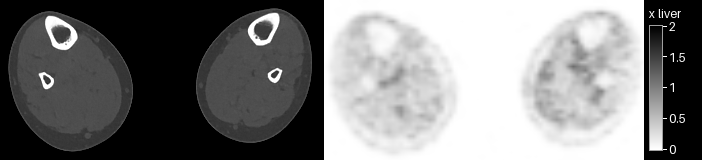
FDG PET/CT, transverse slice (bone window); CT on the left, PET in inverted gray scale on the right.
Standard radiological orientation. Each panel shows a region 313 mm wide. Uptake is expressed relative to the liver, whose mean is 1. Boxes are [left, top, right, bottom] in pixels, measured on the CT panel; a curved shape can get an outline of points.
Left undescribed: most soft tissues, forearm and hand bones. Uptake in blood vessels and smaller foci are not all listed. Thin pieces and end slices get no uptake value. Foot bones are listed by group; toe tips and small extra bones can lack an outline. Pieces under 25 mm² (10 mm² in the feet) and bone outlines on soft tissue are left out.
Lower legs.
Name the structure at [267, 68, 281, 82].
Left fibula.
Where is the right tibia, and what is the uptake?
At [44, 16, 77, 50]; about 0.1 x liver.
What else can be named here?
Right fibula: [38, 71, 54, 90]
Left tibia: [247, 11, 280, 45]; about 0.1 x liver